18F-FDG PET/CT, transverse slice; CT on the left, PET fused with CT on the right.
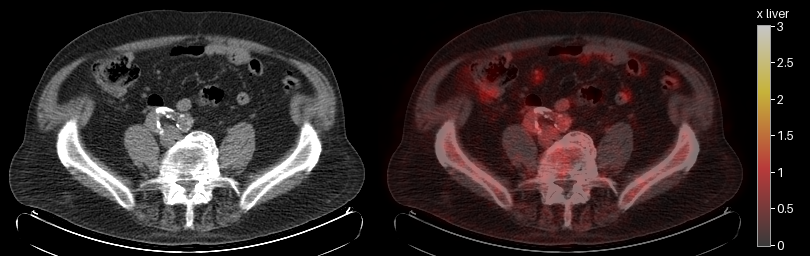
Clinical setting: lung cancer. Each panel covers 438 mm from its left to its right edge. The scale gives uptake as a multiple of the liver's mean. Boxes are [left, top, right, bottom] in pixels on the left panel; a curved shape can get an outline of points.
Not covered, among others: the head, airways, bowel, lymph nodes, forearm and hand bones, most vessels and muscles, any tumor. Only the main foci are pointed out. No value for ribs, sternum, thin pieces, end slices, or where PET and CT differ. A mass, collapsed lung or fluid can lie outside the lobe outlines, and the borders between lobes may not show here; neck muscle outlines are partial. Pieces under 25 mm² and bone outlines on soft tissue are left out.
Level of the iliac crests.
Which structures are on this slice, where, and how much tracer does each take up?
The left common iliac artery is at [177, 114, 192, 130], about 0.8 x liver. Right common iliac artery, [145, 108, 177, 132], about 0.7 x liver. The left common iliac vein is at [170, 128, 179, 136]. Right common iliac vein at [160, 129, 173, 146]. The left paraspinal muscles are at [196, 201, 239, 232], about 0.3 x liver. Right paraspinal muscles [133, 198, 183, 231]: about 0.3 x liver. The left gluteus medius is at [268, 175, 303, 196]. Right gluteus medius: outline 74,174 88,177 103,187 112,198 104,198 85,188 75,180. Left psoas muscle [220, 124, 253, 168]: about 0.2 x liver. Right psoas muscle [126, 127, 159, 169]: about 0.2 x liver. Left iliac bone outline 305,123 316,133 320,144 315,164 309,170 300,170 275,184 249,208 242,207 241,198 248,187 292,155 299,144: about 0.5 x liver. The right iliac bone is at outline 70,120 76,122 77,140 84,153 128,189 133,200 131,207 120,204 105,187 86,173 63,164 58,153 58,140 60,132, about 0.5 x liver. The vertebrae (parts of two levels) are at [142, 132, 235, 203] and [170, 193, 185, 203] and outline 196,194 201,195 205,201 196,203 191,207 192,220 191,224 187,225 187,202, about 0.5 x liver.